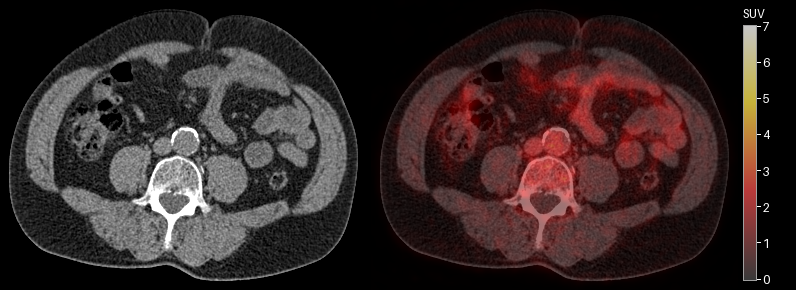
18F-FDG PET/CT, axial view; left: CT; right: fused PET/CT.
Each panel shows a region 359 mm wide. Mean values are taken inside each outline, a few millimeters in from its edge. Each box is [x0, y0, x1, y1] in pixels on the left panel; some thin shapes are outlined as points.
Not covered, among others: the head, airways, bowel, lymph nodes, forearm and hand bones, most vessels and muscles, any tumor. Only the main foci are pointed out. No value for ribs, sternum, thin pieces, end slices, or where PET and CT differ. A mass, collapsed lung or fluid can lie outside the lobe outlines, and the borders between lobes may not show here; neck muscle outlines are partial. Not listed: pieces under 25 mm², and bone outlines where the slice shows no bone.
The slice passes through the abdomen.
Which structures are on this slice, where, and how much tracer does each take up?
The aorta is at [171, 128, 199, 153], SUVmean about 2.3. The inferior vena cava is at [153, 137, 172, 154], SUVmean about 2.1. Left deep back muscles [177, 214, 244, 262]: SUVmean about 0.7. The right deep back muscles are at [94, 209, 164, 256], SUVmean about 0.7. The left psoas is at [208, 155, 244, 201], SUVmean about 0.8. The right psoas is at [111, 148, 149, 191], SUVmean about 0.8. Vertebra outline 171,157 185,158 196,166 201,178 201,196 209,210 203,211 196,205 192,214 179,216 170,231 170,247 165,247 168,220 153,210 150,202 137,204 134,200 148,190 157,163: SUVmean about 2.1.